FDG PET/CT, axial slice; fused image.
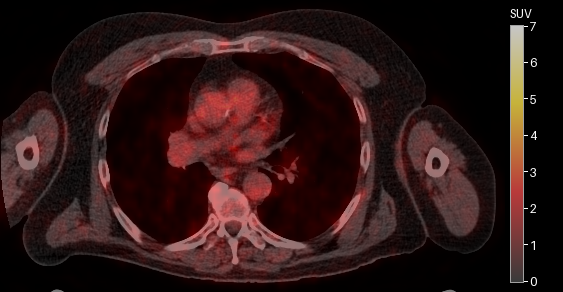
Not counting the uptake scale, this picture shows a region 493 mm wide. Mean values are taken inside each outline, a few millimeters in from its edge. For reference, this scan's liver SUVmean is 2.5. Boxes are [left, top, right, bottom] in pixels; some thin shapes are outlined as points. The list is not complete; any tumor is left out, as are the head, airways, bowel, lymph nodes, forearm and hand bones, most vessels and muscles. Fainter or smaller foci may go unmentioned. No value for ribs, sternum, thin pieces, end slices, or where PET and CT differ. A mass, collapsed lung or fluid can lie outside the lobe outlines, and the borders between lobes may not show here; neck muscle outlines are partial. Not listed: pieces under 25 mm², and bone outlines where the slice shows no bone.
The slice passes through the chest.
Lower lobe of the left lung [258, 162, 357, 239]: mean SUV 0.6, well below the liver. Lower lobe of the right lung [115, 168, 213, 241]: mean SUV 0.6, well below the liver. Upper lobe of the left lung, [234, 53, 359, 169], mean SUV 0.4, well below the liver. Upper lobe of the right lung [107, 59, 203, 193]: mean SUV 0.4, well below the liver. Aorta, [194, 91, 228, 122] and [243, 171, 271, 199], mean SUV 2.0, below the liver. Pulmonary trunk, [229, 79, 256, 118], mean SUV 2.3, similar to the liver. Pulmonary artery [174, 139, 217, 164]: mean SUV 1.8, below the liver. Left paraspinal muscles [240, 242, 283, 262]: mean SUV 0.8. The right paraspinal muscles are at [186, 242, 230, 266], mean SUV 1.0. Left humerus [425, 148, 448, 177]: mean SUV 0.7. The right humerus is at [16, 136, 38, 169], mean SUV 0.9. The sternum is at [210, 38, 248, 52]. Vertebrae (parts of two levels): [214, 189, 247, 210] and [237, 217, 263, 247] and [217, 223, 228, 235] and [228, 239, 237, 262] and [206, 242, 211, 249]. The right ribs are at [127, 54, 159, 78] and [100, 111, 108, 138] and [98, 160, 110, 187] and outline 114,208 125,214 126,218 136,226 139,230 140,242 124,229 and outline 211,214 216,226 201,243 183,249 167,247 196,234 205,226. Left ribs: [300, 53, 333, 72] and [354, 99, 365, 121] and [360, 142, 368, 172] and [332, 194, 359, 233] and outline 253,214 272,233 305,246 275,246 250,226 249,219.